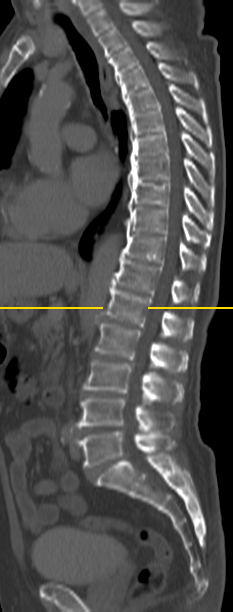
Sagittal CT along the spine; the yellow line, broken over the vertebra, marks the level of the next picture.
The slice is at L1.
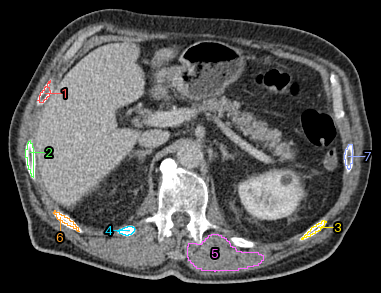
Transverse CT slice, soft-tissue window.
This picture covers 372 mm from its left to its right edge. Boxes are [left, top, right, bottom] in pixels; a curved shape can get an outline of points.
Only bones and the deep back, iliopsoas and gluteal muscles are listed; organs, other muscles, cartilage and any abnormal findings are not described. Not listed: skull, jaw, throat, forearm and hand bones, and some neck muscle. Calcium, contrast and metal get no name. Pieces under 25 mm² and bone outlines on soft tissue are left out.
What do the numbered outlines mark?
1: right 9th rib
2: right 10th rib
3: left 11th rib
4: right 12th rib
5: left deep back muscles
6: right 11th rib
7: left 10th rib
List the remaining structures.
L1 vertebra: [145, 160, 218, 242]
Left 12th rib: [233, 238, 253, 246]
Right deep back muscles: [91, 227, 170, 262]
Left psoas: [213, 206, 218, 214]